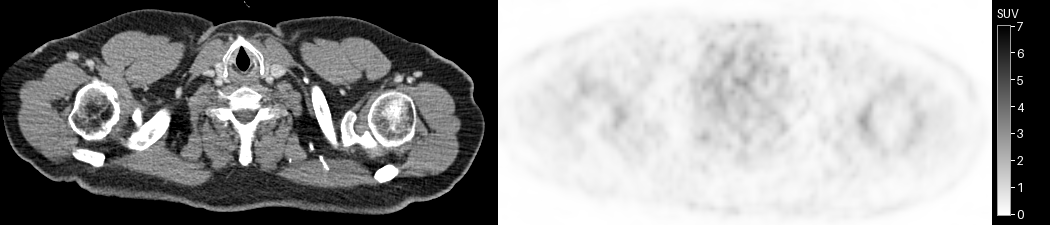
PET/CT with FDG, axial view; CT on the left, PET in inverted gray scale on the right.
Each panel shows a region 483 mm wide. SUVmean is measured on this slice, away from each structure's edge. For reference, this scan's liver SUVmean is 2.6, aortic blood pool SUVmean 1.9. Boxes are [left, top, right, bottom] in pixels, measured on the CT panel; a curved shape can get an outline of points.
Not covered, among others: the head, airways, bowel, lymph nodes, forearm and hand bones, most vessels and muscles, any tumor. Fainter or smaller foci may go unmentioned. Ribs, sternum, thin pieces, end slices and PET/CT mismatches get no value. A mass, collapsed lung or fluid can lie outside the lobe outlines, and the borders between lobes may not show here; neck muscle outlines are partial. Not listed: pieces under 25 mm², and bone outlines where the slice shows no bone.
Level of the lower cervical spine.
| Structure | Location | Uptake |
|---|---|---|
| left lobe of the thyroid | [265, 64, 268, 74] | - |
| right lobe of the thyroid | [215, 63, 222, 77] | - |
| left paraspinal muscles (part) | [254, 129, 280, 164] | mean SUV 0.8 |
| right paraspinal muscles (part) | [204, 128, 234, 159] | mean SUV 0.9 |
| left clavicle | [313, 88, 341, 148] | mean SUV 0.5 |
| right clavicle | [124, 111, 168, 149] | mean SUV 0.8 |
| left humerus | [368, 91, 415, 148] | mean SUV 0.6 |
| right humerus | [69, 81, 120, 139] | mean SUV 0.8 |
| left scapula | [340, 113, 379, 148] and [375, 164, 398, 181] | mean SUV 0.8 |
| right scapula | [74, 148, 103, 165] and [133, 111, 141, 127] | mean SUV 0.4 |
| cervical vertebrae (parts of two levels) | [225, 88, 260, 107] and outline 217,108 228,109 241,125 253,122 258,111 264,108 283,109 285,115 260,119 256,123 248,146 251,159 243,164 240,161 241,136 234,122 206,113 208,109 | mean SUV 1.4 |